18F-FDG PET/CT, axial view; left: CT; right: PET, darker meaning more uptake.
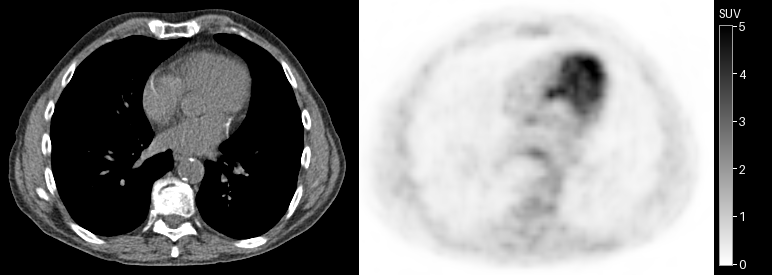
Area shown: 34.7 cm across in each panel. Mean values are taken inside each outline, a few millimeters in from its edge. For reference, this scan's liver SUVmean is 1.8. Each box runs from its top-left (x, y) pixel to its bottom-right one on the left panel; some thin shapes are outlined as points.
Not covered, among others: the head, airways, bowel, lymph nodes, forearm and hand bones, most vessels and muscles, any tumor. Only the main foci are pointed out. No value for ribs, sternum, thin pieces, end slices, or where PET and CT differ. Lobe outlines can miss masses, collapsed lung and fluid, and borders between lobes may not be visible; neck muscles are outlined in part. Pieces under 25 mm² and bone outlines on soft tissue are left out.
Thoracic level.
On this slice:
Lower lobe of the left lung: (196, 124) to (302, 238); mean SUV 0.4, well below the liver
Lower lobe of the right lung: (50, 119) to (172, 235); mean SUV 0.4, well below the liver
Middle lobe of the right lung: (52, 36) to (185, 136); mean SUV 0.3, well below the liver
Upper lobe of the left lung: (215, 34) to (300, 149); mean SUV 0.3, well below the liver
Heart muscle: outline (227, 57) (242, 60) (252, 76) (248, 104) (232, 124) (227, 123) (227, 119) (241, 95) (241, 77) (237, 72) (227, 73) (212, 95) (196, 95) (213, 70); mean SUV 3.3, above the liver
Left atrium: (158, 114) to (225, 152); mean SUV 1.2, below the liver
Right atrium: (139, 70) to (180, 123); mean SUV 1.0, below the liver
Left ventricle: (195, 71) to (240, 121); mean SUV 3.1, above the liver
Right ventricle: (169, 50) to (226, 96); mean SUV 2.0, similar to the liver
Aorta: (178, 159) to (205, 183); mean SUV 1.6, similar to the liver
Left paraspinal muscles: (181, 239) to (225, 256); mean SUV 1.0
Right paraspinal muscles: (124, 236) to (169, 256); mean SUV 1.1
Right scapula: (37, 188) to (48, 200)
Sternum: (159, 23) to (192, 37)
Vertebrae (parts of two levels): (154, 184) to (193, 217) and (153, 225) to (196, 240) and (171, 247) to (178, 255); mean SUV 1.7
Right ribs: (62, 64) to (74, 86) and (46, 102) to (54, 119) and (42, 134) to (51, 153) and (46, 168) to (55, 193) and (149, 211) to (155, 225) and (72, 225) to (103, 243)
Left ribs: (283, 62) to (295, 87) and (303, 111) to (309, 129) and (301, 148) to (309, 167) and (287, 187) to (302, 218) and (235, 237) to (265, 246)